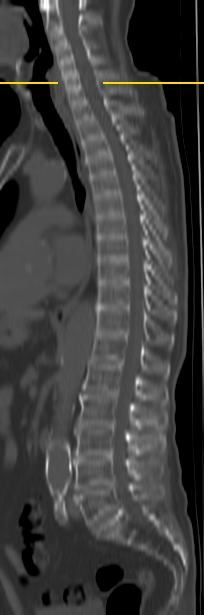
The yellow line on this side view shows where the following axial slice lies.
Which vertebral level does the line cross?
The line crosses the C6 vertebral body.
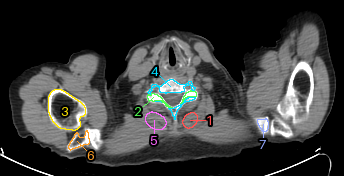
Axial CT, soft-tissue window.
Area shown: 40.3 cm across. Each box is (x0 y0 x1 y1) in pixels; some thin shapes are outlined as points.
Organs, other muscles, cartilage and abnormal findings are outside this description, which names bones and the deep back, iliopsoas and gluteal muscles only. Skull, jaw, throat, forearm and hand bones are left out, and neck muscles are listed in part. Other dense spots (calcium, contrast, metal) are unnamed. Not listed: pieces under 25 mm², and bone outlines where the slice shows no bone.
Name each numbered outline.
1: left paraspinal muscles (part)
2: C7
3: right humerus
4: C6
5: right paraspinal muscles (part)
6: right scapula
7: left clavicle
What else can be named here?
Right clavicle: (88 129 99 146)
Left humerus: (278 62 312 121)
Left scapula: (269 117 291 136)